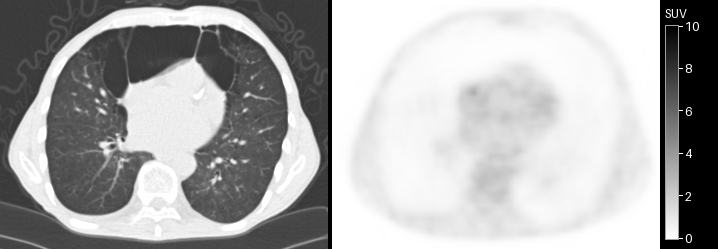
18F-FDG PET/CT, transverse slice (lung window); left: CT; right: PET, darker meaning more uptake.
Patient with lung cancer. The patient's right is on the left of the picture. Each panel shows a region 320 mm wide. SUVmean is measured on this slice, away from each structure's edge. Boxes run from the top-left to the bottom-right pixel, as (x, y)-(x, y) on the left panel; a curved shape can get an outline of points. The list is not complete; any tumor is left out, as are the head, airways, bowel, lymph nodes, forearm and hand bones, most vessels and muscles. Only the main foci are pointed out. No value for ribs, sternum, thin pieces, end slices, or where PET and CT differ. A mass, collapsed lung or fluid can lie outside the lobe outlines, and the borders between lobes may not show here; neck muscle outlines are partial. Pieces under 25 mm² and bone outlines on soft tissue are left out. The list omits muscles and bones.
Chest.
The lower lobe of the left lung is at (182, 111)-(287, 222), mean SUV 0.5. Lower lobe of the right lung (45, 123)-(152, 215): mean SUV 0.4. The middle lobe of the right lung is at (46, 44)-(126, 128) and (125, 62)-(129, 81) and (102, 41)-(107, 49), mean SUV 0.4. Upper lobe of the left lung (198, 25)-(287, 134) and (196, 53)-(212, 78): mean SUV 0.3. Upper lobe of the right lung: (119, 27)-(132, 57) and (156, 58)-(172, 67). Left atrium, (131, 112)-(207, 151), mean SUV 1.5. Right atrium, (123, 78)-(148, 111), mean SUV 2.0. The aorta is at (148, 85)-(179, 111) and (172, 152)-(196, 176), mean SUV 1.6. Right ventricular outflow tract where it becomes the main pulmonary artery, (169, 62)-(202, 91), mean SUV 1.2.